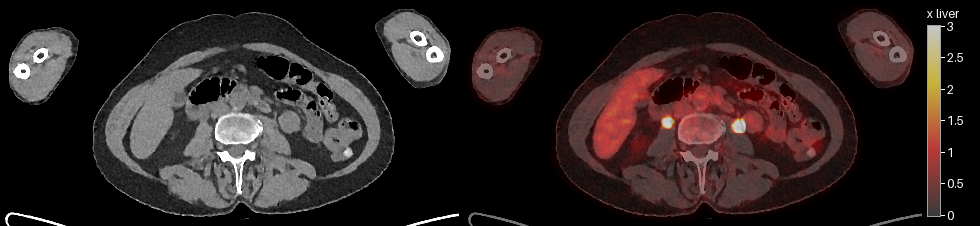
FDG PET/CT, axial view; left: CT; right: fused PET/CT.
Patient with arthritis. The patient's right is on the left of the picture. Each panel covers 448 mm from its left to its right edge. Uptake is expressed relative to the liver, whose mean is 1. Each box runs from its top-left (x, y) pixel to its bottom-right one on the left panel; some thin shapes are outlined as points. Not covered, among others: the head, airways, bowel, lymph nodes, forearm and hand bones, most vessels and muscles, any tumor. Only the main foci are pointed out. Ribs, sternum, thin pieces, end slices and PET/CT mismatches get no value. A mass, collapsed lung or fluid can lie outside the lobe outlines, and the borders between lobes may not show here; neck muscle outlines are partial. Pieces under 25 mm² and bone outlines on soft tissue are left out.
Abdomen.
The gallbladder is at (172, 90) to (185, 106). Liver (130, 67) to (200, 159): mean uptake on this slice 1.0 times the whole liver's mean. Aorta at (230, 96) to (246, 109). Inferior vena cava at (213, 104) to (228, 116). Left deep back muscles, (246, 161) to (303, 204), mean uptake 0.2 times the liver's. Right deep back muscles, (171, 165) to (233, 206), mean uptake 0.2 times the liver's. Left psoas (263, 119) to (288, 152): mean uptake 0.2 times the liver's away from the focus. Right psoas, (184, 124) to (211, 155), mean uptake 0.2 times the liver's. Vertebra (215, 114) to (261, 143) and outline (224, 152) (235, 160) (240, 160) (245, 152) (254, 155) (254, 160) (244, 161) (241, 170) (240, 194) (236, 188) (236, 175) (232, 163) (228, 160) (222, 162) (219, 157) (219, 153): mean uptake 0.8 times the liver's.
A focus of increased uptake lies over the left psoas, at (269, 119) to (282, 132); peak over 3 x liver, where the scale ends.
There is increased uptake at (199, 117) to (210, 127) (peak over 3 x liver, where the scale ends).